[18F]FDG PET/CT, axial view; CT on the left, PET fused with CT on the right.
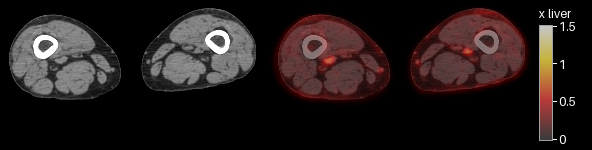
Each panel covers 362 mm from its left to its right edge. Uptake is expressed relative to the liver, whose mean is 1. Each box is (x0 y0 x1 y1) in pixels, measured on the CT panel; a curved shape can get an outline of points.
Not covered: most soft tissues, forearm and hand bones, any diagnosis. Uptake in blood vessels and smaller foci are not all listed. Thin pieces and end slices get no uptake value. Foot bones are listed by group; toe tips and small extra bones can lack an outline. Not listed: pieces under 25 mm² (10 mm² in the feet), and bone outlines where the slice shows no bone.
Thigh level.
The left femur is at (205 30 229 53), mean uptake 0.1 times the liver's. Right femur, (33 35 57 58), mean uptake 0.1 times the liver's.